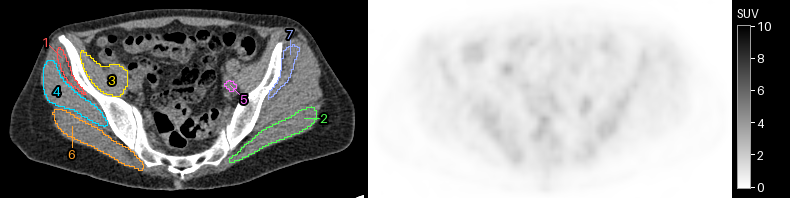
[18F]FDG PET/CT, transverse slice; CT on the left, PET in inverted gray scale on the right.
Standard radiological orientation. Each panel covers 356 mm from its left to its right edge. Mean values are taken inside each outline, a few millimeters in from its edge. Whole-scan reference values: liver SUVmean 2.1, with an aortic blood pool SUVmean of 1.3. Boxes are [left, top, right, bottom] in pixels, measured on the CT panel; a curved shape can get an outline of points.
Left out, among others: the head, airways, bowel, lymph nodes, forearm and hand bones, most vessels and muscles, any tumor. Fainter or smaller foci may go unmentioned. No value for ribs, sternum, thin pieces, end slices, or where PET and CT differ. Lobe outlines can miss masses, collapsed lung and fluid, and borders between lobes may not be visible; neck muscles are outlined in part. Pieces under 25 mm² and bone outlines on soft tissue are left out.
The slice passes through the pelvis.
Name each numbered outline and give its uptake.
1: right gluteus minimus
2: left gluteus maximus, mean SUV 0.6
3: right iliopsoas muscle, mean SUV 0.8
4: right gluteus medius, mean SUV 0.7
5: left iliac vein
6: right gluteus maximus, mean SUV 0.6
7: left gluteus minimus, mean SUV 1.0
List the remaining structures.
Left iliac artery: [223, 74, 228, 80]
Right iliac vein: [128, 81, 137, 91]
Left gluteus medius: [260, 47, 316, 123]; mean SUV 0.8
Left iliopsoas muscle: outline 274,34 279,35 279,40 271,52 265,73 251,91 244,91 229,79 224,67 232,60 244,66 253,63; mean SUV 0.8
Left iliac bone: outline 278,43 282,46 279,76 260,103 250,131 231,148 226,129 238,103 265,76; mean SUV 1.7
Right iliac bone: outline 61,35 73,44 90,82 103,94 120,98 130,106 136,123 133,146 115,134 97,98 75,79 71,58 58,39; mean SUV 1.7
Sacrum: outline 134,109 139,112 143,133 152,151 168,157 202,154 217,142 223,130 227,153 216,165 203,163 196,170 184,173 183,177 179,171 169,170 165,157 160,160 162,163 148,165 135,151 138,126; mean SUV 1.5